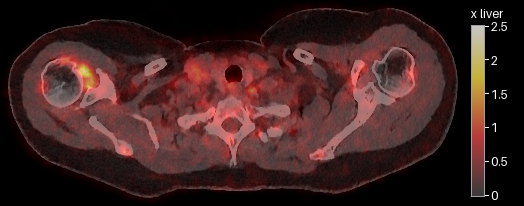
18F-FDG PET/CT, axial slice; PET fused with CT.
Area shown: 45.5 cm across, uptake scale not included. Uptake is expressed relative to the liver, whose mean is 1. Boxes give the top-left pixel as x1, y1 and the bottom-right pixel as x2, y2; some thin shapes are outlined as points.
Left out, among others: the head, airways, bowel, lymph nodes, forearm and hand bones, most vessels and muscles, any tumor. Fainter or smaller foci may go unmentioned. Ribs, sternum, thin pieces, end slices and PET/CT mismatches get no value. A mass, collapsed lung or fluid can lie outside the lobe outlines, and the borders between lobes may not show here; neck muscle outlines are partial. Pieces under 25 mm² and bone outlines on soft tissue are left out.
Lower neck and top of the chest.
Left thyroid lobe: x1=242 y1=68 x2=252 y2=85. Right thyroid lobe at x1=210 y1=65 x2=226 y2=89. Left deep back muscles x1=238 y1=137 x2=267 y2=160: mean uptake 0.3 times the liver's. The right deep back muscles are at x1=195 y1=135 x2=227 y2=160, mean uptake 0.4 times the liver's. Left clavicle: x1=292 y1=48 x2=312 y2=62. The right clavicle is at x1=144 y1=57 x2=168 y2=75. The left humerus is at x1=373 y1=47 x2=415 y2=96, mean uptake 0.3 times the liver's. Right humerus x1=41 y1=57 x2=83 y2=107: mean uptake 0.2 times the liver's. Left scapula, outline 356,62 363,63 355,79 358,85 363,88 370,82 377,83 382,91 394,96 395,101 376,107 367,121 337,146 331,159 315,158 313,154 351,125 358,115 359,102 353,93, mean uptake 0.4 times the liver's. The right scapula is at x1=75 y1=67 x2=116 y2=109 and outline 93,114 112,133 131,143 134,153 121,155 108,136 89,124 and x1=136 y1=119 x2=155 y2=145, mean uptake 0.5 times the liver's. Vertebrae (parts of three levels), x1=218 y1=97 x2=240 y2=107 and x1=209 y1=106 x2=254 y2=165 and x1=256 y1=133 x2=266 y2=141, mean uptake 0.7 times the liver's. Right rib: x1=177 y1=108 x2=214 y2=127. Left ribs: x1=268 y1=104 x2=290 y2=116 and x1=247 y1=106 x2=264 y2=114 and x1=267 y1=127 x2=285 y2=136.
A focus of increased uptake lies in or next to an arm or hand, at x1=79 y1=65 x2=92 y2=87; peak uptake 2.3 times the liver's mean.